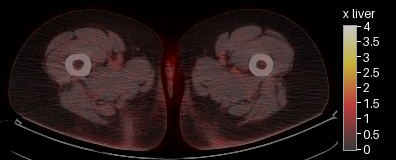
18F-FDG PET/CT, axial view; fused image.
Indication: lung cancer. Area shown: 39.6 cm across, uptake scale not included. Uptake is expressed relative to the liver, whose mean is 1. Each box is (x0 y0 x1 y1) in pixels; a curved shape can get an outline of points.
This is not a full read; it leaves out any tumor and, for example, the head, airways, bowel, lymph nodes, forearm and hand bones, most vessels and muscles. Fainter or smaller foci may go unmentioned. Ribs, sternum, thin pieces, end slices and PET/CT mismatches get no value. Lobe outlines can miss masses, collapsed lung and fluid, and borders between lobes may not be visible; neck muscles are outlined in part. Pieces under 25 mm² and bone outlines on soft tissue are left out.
Level of the upper thighs, below the pelvic bones.
Outlined structures:
Left gluteus maximus: (249 83 283 119); mean uptake 0.3 times the liver's
Right gluteus maximus: (62 87 102 122); mean uptake 0.2 times the liver's
Left femur: (249 53 272 76); mean uptake 0.3 times the liver's
Right femur: (65 53 90 75); mean uptake 0.3 times the liver's